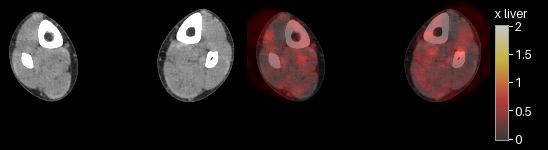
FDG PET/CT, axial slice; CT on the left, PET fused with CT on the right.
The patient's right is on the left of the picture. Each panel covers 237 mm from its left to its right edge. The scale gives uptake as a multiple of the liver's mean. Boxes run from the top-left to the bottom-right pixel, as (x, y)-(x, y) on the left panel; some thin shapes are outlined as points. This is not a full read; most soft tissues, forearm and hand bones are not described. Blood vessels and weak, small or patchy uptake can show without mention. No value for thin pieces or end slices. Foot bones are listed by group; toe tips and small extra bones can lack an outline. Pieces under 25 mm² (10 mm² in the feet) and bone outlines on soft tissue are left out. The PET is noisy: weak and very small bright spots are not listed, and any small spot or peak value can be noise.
The slice passes through the lower legs.
Left fibula at (205, 51)-(218, 67). Right fibula: (21, 53)-(32, 68). The left tibia is at (177, 12)-(201, 44), about 0.3 x liver. The right tibia is at (38, 19)-(62, 49), about 0.3 x liver.